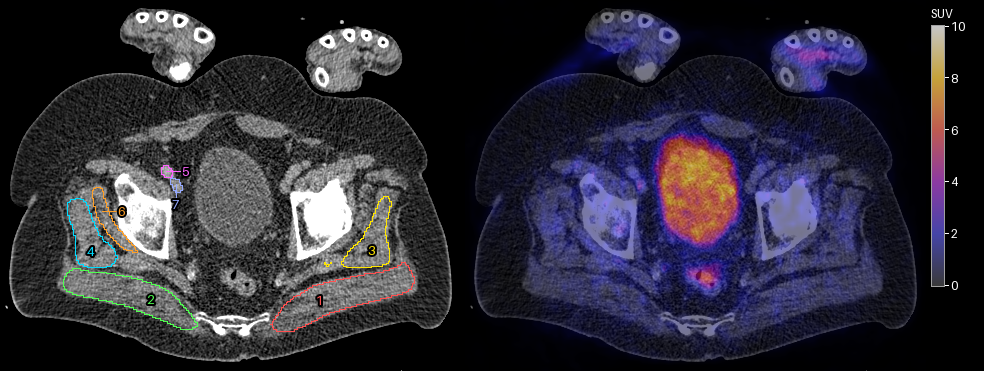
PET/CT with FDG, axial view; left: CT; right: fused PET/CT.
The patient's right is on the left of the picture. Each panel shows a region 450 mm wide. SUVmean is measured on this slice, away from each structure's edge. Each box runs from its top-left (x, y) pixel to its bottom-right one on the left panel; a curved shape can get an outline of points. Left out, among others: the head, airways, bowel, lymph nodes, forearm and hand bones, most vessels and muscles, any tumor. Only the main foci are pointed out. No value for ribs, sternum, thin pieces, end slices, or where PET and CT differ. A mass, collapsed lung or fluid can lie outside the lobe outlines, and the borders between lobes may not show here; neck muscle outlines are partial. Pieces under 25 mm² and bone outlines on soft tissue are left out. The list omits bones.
Pelvic level.
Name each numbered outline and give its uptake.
1: left gluteus maximus, SUVmean 0.9
2: right gluteus maximus, SUVmean 0.9
3: left gluteus medius, SUVmean 1.0
4: right gluteus medius, SUVmean 1.1
5: right external iliac or femoral artery
6: right gluteus minimus, SUVmean 1.2
7: right external iliac vein
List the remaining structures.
Urinary bladder: (195, 148) to (271, 234); peak SUV 9.0 in this picture
Left external iliac or femoral artery: (287, 164) to (302, 177)
Left external iliac vein: (280, 175) to (292, 192)
Left gluteus minimus: outline (364, 185) (372, 191) (371, 210) (365, 227) (354, 240) (332, 255) (338, 239) (352, 224); SUVmean 0.9
Left iliopsoas: (298, 159) to (365, 187); SUVmean 1.1
Right iliopsoas: (109, 162) to (168, 198); SUVmean 1.4
Increased uptake in or close to the urinary bladder lies at (190, 135) to (273, 243); peak SUV 9.0 in this picture.
Further areas of uptake in the abdomen or pelvis: (226, 268) to (250, 285); peak SUV 6.1 in this picture.